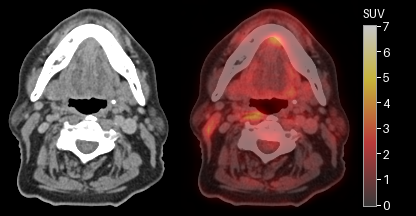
PET/CT with FDG, axial slice; left: CT; right: fused PET/CT.
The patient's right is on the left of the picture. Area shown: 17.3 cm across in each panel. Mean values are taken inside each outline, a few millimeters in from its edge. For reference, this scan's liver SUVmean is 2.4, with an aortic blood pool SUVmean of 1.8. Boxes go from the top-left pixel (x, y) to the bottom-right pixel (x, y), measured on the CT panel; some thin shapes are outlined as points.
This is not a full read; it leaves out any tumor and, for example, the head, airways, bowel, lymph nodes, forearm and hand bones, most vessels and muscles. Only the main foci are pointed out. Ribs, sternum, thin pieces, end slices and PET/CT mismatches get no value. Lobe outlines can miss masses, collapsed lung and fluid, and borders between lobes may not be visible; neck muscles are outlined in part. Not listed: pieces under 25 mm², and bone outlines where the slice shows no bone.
Level of the upper cervical spine.
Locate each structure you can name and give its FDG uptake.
Outlined structures:
Cervical vertebra: (57, 116) to (116, 162); SUVmean 1.4
Focal uptake at the level of the upper neck, over 4 cm in front of the spine, near the midline, at (89, 37) to (98, 43): peak SUV 4.0 in this picture. Focal uptake at the level of the upper neck, right of the midline, next to the spine, at (65, 112) to (79, 118): peak SUV 3.7 in this picture.